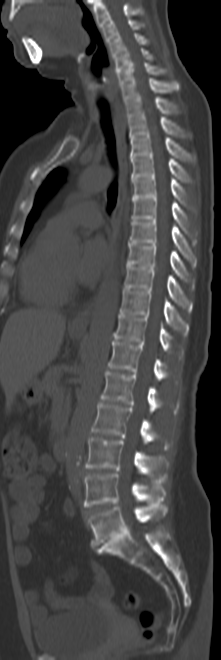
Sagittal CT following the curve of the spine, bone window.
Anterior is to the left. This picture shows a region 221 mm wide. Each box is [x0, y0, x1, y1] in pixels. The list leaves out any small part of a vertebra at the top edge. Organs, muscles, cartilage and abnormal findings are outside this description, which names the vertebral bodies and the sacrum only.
The vertebral bodies shown are:
- C2: [93, 0, 110, 26] (cut by the top edge)
- C3: [103, 24, 116, 38]
- C4: [110, 40, 122, 53]
- C5: [115, 54, 130, 68]
- C6: [117, 67, 133, 80]
- C7: [121, 84, 136, 98]
- T1: [126, 99, 142, 116]
- T2: [129, 117, 146, 134]
- T3: [131, 138, 151, 155]
- T4: [132, 158, 154, 176]
- T5: [134, 177, 155, 197]
- T6: [134, 198, 155, 218]
- T7: [131, 222, 155, 242]
- T8: [129, 244, 155, 266]
- T9: [124, 267, 153, 287]
- T10: [121, 291, 150, 314]
- T11: [115, 318, 146, 341]
- T12: [110, 343, 140, 369]
- L1: [104, 375, 134, 403]
- L2: [93, 405, 130, 434]
- L3: [87, 438, 122, 467]
- L4: [85, 474, 117, 504]
- L5: [90, 508, 123, 541]
- Sacrum and coccyx: [98, 528, 192, 650]